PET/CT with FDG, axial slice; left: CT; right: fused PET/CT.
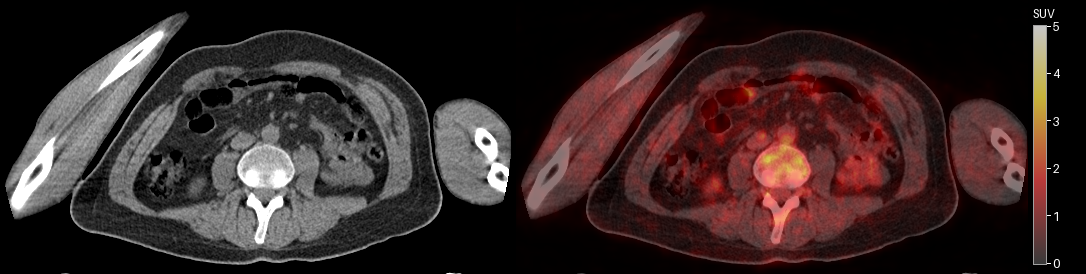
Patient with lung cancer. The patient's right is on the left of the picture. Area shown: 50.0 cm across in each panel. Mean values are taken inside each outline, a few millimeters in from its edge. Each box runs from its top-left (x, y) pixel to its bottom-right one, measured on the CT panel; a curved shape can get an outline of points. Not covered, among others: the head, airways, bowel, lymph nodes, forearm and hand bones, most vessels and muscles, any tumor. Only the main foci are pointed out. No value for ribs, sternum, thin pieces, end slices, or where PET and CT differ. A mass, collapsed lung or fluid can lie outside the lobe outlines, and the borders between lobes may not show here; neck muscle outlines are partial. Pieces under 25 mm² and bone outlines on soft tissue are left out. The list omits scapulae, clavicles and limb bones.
Abdomen.
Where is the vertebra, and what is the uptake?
At (237, 144) to (294, 188) and outline (251, 196) (260, 202) (263, 209) (275, 198) (282, 198) (282, 204) (268, 218) (262, 241) (255, 240) (260, 221) (254, 207) (246, 203); SUVmean 2.4.
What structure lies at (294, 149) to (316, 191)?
Left psoas, SUVmean 0.7.
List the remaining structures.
Inferior vena cava: (231, 132) to (254, 149); SUVmean 1.5
Right deep back muscles: (195, 205) to (254, 245); SUVmean 0.8
Right kidney: (191, 178) to (203, 192)
Aorta: (261, 124) to (279, 143); SUVmean 1.7
Right psoas: (212, 152) to (236, 192); SUVmean 1.0
Left deep back muscles: (271, 204) to (333, 245); SUVmean 0.9